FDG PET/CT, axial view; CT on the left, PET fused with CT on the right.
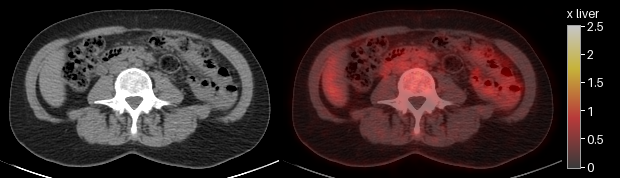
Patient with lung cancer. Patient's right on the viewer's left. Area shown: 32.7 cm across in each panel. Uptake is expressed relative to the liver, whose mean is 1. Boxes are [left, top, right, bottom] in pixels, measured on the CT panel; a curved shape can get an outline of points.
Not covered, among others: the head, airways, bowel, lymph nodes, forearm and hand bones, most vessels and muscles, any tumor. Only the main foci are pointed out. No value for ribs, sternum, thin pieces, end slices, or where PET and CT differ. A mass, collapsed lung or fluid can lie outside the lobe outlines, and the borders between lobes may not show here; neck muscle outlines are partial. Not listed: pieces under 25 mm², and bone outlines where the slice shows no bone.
Abdomen.
On this slice:
- Liver: [39, 49, 66, 107]; mean uptake on this slice 0.7 times the whole liver's mean
- Aorta: [132, 59, 139, 63]
- Inferior vena cava: [110, 62, 127, 72]
- Left deep back muscles: [140, 110, 193, 146]; mean uptake 0.3 times the liver's
- Right deep back muscles: [78, 109, 129, 144]; mean uptake 0.3 times the liver's
- Left psoas: [153, 73, 181, 101]; mean uptake 0.3 times the liver's
- Right psoas: [89, 75, 113, 101]; mean uptake 0.4 times the liver's
- Vertebra: outline 128,69 144,72 150,80 153,95 158,100 167,102 158,108 153,105 141,109 134,132 131,130 132,116 125,107 115,110 107,104 96,102 110,100 116,95 117,78; mean uptake 0.8 times the liver's